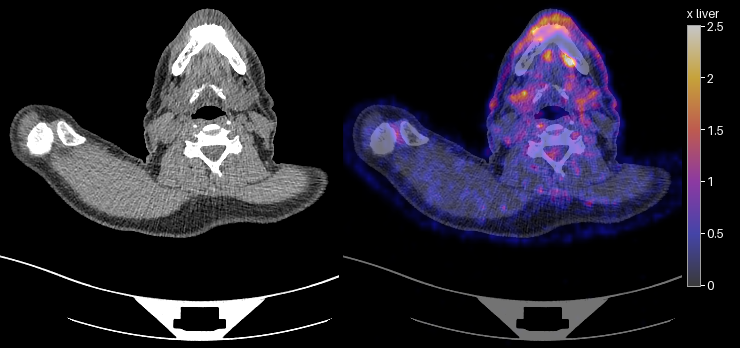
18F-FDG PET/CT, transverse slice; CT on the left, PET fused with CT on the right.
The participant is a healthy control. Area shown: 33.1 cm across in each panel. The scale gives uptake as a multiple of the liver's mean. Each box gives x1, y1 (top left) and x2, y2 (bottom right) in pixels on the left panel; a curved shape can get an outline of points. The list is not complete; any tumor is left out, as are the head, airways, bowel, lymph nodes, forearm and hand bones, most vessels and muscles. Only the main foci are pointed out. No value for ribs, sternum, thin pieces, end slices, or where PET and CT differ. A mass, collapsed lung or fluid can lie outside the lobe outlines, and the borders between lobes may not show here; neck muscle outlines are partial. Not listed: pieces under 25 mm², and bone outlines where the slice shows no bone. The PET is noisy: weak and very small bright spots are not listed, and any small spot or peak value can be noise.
Level of the middle cervical spine.
[{"structure": "left paraspinal muscles (part)", "location": "x1=224 y1=169 x2=237 y2=185"}, {"structure": "right clavicle", "location": "x1=57 y1=122 x2=84 y2=144", "uptake": "about 0.2 x liver"}, {"structure": "right scapula", "location": "x1=27 y1=124 x2=52 y2=154", "uptake": "about 0.2 x liver"}, {"structure": "cervical vertebrae (parts of two levels)", "location": "x1=204 y1=124 x2=218 y2=130 and outline 221,129 227,132 228,140 238,137 240,150 228,153 220,161 219,176 201,157 185,154 185,141 197,143 199,132 215,137", "uptake": "about 0.6 x liver"}]
Focal uptake at the level of the middle of the neck, over 4 cm in front of the spine, at x1=218 y1=53 x2=232 y2=67: peak above the display maximum of 2.5 x liver. A focus of increased uptake lies at the level of the middle of the neck, over 4 cm in front of the spine, near the midline, at x1=181 y1=14 x2=228 y2=40; up to 2.3 x liver. Focal uptake at the level of the middle of the neck, over 4 cm in front of the spine, near the midline, at x1=200 y1=50 x2=208 y2=60: up to 2.0 x liver.